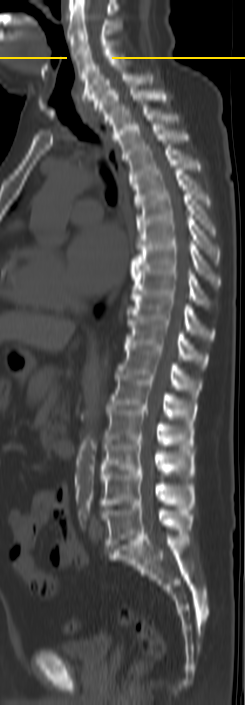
Sagittal CT along the spine; the yellow line, broken over the vertebra, marks the level of the next picture.
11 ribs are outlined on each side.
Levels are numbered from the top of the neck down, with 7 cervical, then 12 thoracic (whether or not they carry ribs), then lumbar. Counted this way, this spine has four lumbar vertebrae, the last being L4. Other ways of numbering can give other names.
The slice is at C4.
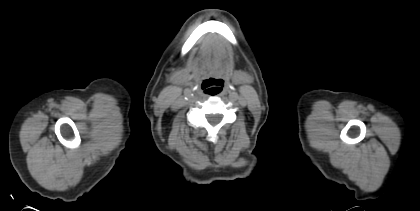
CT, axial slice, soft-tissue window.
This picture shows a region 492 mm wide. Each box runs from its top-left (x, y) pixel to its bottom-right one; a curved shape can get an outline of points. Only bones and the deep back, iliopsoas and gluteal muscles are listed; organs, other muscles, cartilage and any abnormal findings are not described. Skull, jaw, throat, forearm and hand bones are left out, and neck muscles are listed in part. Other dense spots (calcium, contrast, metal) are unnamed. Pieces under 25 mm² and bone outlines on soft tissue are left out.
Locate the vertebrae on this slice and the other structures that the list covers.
Part of C3 at (209, 97) to (219, 100). The C4 vertebra is at (192, 100) to (236, 141). Part of C5 at (189, 112) to (195, 124). The left humerus is at (341, 119) to (365, 143). Right humerus: (55, 117) to (79, 147).